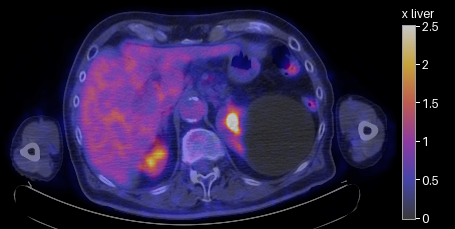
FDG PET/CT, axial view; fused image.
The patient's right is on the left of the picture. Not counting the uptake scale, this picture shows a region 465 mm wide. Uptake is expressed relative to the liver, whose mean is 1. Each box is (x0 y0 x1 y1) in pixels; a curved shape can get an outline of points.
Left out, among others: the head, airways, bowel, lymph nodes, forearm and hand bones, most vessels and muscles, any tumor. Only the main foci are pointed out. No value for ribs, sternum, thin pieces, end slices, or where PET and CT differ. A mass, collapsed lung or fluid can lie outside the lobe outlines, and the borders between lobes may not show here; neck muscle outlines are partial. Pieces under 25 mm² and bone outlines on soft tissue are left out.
The slice passes through the abdomen.
[{"structure": "left adrenal gland", "location": "(209 97 220 106)"}, {"structure": "right adrenal gland", "location": "(158 111 169 132)"}, {"structure": "left kidney", "location": "(216 106 249 152)", "uptake": "mean uptake 1.2 times the liver's"}, {"structure": "right kidney", "location": "(143 146 167 174)", "uptake": "mean uptake 1.7 times the liver's"}, {"structure": "liver", "location": "(79 46 236 187)", "uptake": "here 1.0 times the whole liver's mean"}, {"structure": "pancreas", "location": "(216 84 230 104)"}, {"structure": "stomach", "location": "(227 48 259 82)", "uptake": "mean uptake 0.5 times the liver's"}, {"structure": "aorta", "location": "(180 98 207 120)", "uptake": "mean uptake 0.8 times the liver's"}, {"structure": "inferior vena cava", "location": "(161 94 177 110)"}, {"structure": "portal and splenic vein", "location": "(146 82 156 92) and (209 89 215 93)"}, {"structure": "left deep back muscles", "location": "(212 178 263 201)", "uptake": "mean uptake 0.3 times the liver's"}, {"structure": "right deep back muscles", "location": "(147 184 200 206)", "uptake": "mean uptake 0.3 times the liver's"}, {"structure": "left humerus", "location": "(358 121 377 139)", "uptake": "mean uptake 0.2 times the liver's"}, {"structure": "right humerus", "location": "(21 142 39 161)", "uptake": "mean uptake 0.1 times the liver's"}, {"structure": "vertebrae (parts of two levels)", "location": "(183 129 220 162) and (213 167 219 175) and (190 170 195 182) and (194 172 216 201)"}, {"structure": "right ribs", "location": "(87 46 97 59) and (79 71 84 81) and (74 96 78 106) and (76 128 81 143) and (98 175 113 186) and (151 187 166 193)"}, {"structure": "left ribs", "location": "(290 38 299 50) and (305 61 312 71) and (316 87 322 98) and (318 122 324 138) and (296 162 308 171) and (244 178 260 185)"}]
On PET there is increased uptake at (226 113 238 132), in or next to the left kidney (peak above 2.5 times the liver's mean, the top of the scale). On PET there is increased uptake at (148 159 153 165) and (156 152 161 156), in or next to the right kidney (brightest of these: peak uptake 2.3 times the liver's mean).